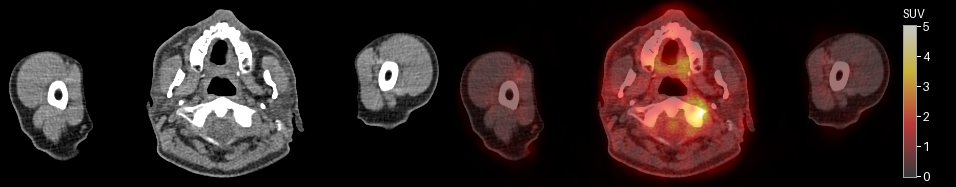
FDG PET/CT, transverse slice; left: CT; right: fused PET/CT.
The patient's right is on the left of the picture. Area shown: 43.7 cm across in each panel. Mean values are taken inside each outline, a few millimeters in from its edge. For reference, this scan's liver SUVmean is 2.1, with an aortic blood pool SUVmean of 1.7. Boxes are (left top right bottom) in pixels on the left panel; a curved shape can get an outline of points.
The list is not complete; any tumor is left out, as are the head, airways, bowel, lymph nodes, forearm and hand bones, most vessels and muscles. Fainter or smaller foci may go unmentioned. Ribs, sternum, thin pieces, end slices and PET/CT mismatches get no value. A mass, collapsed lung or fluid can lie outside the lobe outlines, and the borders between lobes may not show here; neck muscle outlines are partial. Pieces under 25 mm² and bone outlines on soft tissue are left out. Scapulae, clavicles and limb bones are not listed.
Level of the upper cervical spine.
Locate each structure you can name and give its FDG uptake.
Outlined structures:
- Cervical vertebrae (parts of two levels): outline 220,98 253,110 250,124 243,126 240,123 242,113 225,105 214,106 206,112 199,126 177,114 179,110 209,104 and (214 106 225 115) and (206 138 216 143)
There is a focus of increased uptake at the level of the upper neck, left of the midline, next to the spine (SUV up to 4.9 here), at (237 99 256 122). Focal uptake at the level of the upper neck, left of the midline, next to the spine, at (236 113 242 121): SUV up to 3.7 here. There is a focus of increased uptake at the level of the upper neck, left of the midline, in front of the spine (SUV up to 3.1 here), at (228 60 237 71). Uptake next to a vertebra can come from degenerative change or muscle, though infection, inflammation or a tumor can look alike.